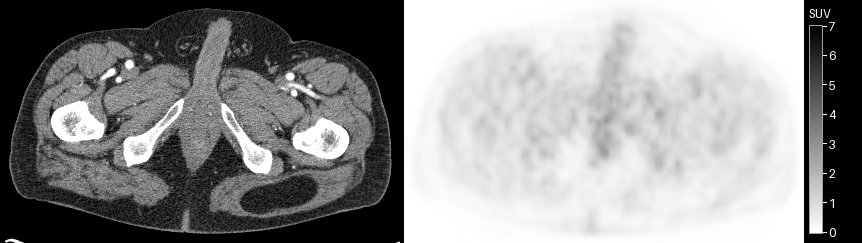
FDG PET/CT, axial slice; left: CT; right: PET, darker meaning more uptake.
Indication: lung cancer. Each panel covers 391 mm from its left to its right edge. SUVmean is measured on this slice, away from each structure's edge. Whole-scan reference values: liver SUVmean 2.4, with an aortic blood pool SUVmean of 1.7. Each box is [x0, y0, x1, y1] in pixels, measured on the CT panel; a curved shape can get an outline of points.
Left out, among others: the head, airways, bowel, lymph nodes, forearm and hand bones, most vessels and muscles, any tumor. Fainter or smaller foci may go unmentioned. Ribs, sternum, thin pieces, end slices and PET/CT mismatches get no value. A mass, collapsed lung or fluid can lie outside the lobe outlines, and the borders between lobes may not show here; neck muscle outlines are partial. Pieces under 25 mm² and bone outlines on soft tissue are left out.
Pelvis.
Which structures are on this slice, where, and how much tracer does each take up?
Left gluteus maximus [213, 177, 268, 211] and [316, 169, 354, 202]: SUVmean about 0.7. The right gluteus maximus is at [39, 149, 165, 202], SUVmean about 0.7. Right iliopsoas: [90, 94, 98, 107]. Left inferior pubic (ischiopubic) ramus and ischium, outline 221,103 228,106 250,142 271,152 271,165 266,173 256,173 247,167 243,149 224,122, SUVmean about 1.4. Right inferior pubic (ischiopubic) ramus and ischium outline 181,98 182,110 155,138 148,159 127,165 124,140 154,128: SUVmean about 1.2. Left femur, [293, 118, 348, 159], SUVmean about 1.1. The right femur is at [51, 101, 103, 142], SUVmean about 1.0.